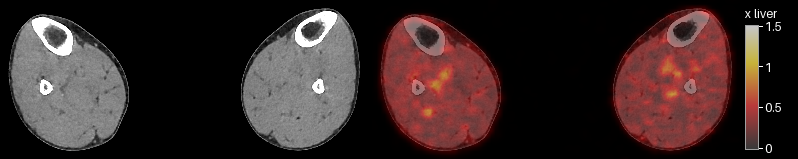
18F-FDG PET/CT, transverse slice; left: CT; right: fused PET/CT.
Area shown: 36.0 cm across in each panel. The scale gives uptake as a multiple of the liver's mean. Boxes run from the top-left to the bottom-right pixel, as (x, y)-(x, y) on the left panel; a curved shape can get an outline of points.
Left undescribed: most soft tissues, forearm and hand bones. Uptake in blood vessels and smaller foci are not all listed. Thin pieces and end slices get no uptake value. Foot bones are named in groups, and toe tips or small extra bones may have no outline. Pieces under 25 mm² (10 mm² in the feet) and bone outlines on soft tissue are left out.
The slice passes through the lower legs.
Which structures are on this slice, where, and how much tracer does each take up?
The left fibula is at (313, 78)-(324, 94). Right fibula: (40, 79)-(53, 95). Left tibia (295, 10)-(337, 47): mean uptake 0.1 times the liver's. Right tibia, (32, 16)-(73, 55), mean uptake 0.1 times the liver's.